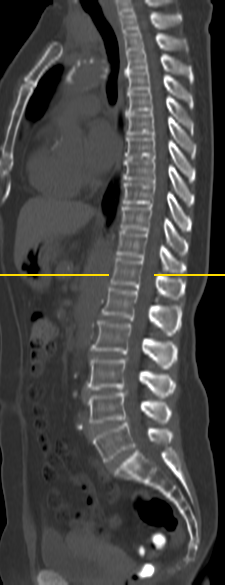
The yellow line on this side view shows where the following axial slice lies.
The line runs through the body of T12.
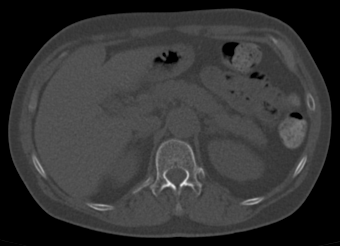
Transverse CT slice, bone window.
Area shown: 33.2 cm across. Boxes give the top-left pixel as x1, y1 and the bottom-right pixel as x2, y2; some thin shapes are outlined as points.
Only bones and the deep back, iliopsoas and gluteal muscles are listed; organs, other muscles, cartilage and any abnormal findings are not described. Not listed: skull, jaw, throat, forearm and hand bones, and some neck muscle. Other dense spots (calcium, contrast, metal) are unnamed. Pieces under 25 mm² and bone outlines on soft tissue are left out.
| Structure | Location |
|---|---|
| T12 vertebra | x1=150 y1=139 x2=201 y2=195 |
| left deep back muscles | x1=184 y1=192 x2=241 y2=221 |
| right deep back muscles | x1=114 y1=193 x2=172 y2=223 |
| right ribs | x1=33 y1=153 x2=44 y2=177 and x1=87 y1=202 x2=111 y2=209 |
| left ribs | x1=307 y1=93 x2=313 y2=109 and x1=294 y1=155 x2=306 y2=175 and x1=198 y1=167 x2=206 y2=180 and x1=242 y1=196 x2=263 y2=204 |